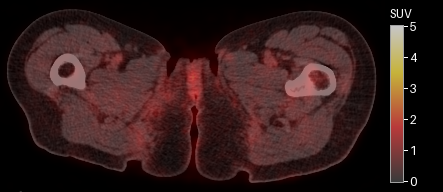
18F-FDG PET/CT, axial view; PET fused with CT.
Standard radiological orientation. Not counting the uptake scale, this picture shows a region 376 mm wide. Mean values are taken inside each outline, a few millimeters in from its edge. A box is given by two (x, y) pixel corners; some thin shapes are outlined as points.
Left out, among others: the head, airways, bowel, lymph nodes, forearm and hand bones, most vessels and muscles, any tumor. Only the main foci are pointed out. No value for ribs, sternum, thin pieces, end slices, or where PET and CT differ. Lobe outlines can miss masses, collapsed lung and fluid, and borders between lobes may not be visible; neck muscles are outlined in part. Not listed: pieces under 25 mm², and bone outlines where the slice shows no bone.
Upper thighs.
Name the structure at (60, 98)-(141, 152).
Right gluteus maximus, mean SUV 0.5.
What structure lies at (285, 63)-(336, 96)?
Left femur, mean SUV 0.8.
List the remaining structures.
Right femur: (50, 53)-(85, 90); mean SUV 0.5
Left gluteus maximus: (251, 107)-(335, 163); mean SUV 0.6